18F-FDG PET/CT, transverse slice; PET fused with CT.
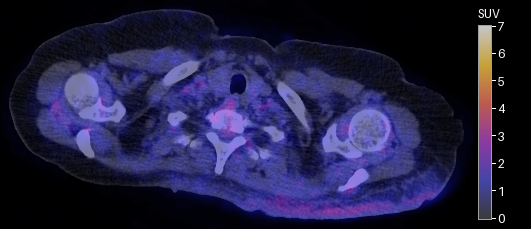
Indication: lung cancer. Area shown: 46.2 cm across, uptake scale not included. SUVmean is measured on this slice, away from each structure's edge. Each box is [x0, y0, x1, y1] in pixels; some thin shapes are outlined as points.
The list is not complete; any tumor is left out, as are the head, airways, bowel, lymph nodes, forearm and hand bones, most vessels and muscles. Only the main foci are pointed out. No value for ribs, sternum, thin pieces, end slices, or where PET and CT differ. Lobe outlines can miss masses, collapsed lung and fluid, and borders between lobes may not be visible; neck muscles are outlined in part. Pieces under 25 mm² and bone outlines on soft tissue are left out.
Lower neck and top of the chest.
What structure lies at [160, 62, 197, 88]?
Right clavicle, SUVmean 0.9.
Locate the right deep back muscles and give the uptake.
At [189, 144, 215, 168]; SUVmean 1.1.
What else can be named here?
Vertebrae (parts of two levels): [212, 110, 242, 132] and outline 207,133 214,134 223,143 229,143 238,136 245,140 228,154 220,172 216,171 216,148 207,138 and [191, 140, 201, 146] and [248, 149, 258, 159]; SUVmean 1.7
Right scapula: [78, 99, 124, 122] and [74, 130, 93, 156]; SUVmean 1.2
Left humerus: [348, 108, 389, 153]; SUVmean 1.1
Left ribs: [263, 127, 282, 140] and [261, 150, 268, 156]
Left thyroid lobe: [242, 74, 262, 103]; SUVmean 1.4
Left scapula: [322, 123, 362, 158] and [340, 169, 369, 189]; SUVmean 1.3
Left clavicle: outline 280,83 300,99 305,110 308,131 280,93; SUVmean 0.8
Right thyroid lobe: [208, 69, 229, 95]; SUVmean 1.2
Left deep back muscles: [226, 150, 253, 176]; SUVmean 1.3
Right humerus: [64, 72, 99, 111]; SUVmean 0.8
Right ribs: [168, 112, 187, 125] and [177, 136, 188, 143]